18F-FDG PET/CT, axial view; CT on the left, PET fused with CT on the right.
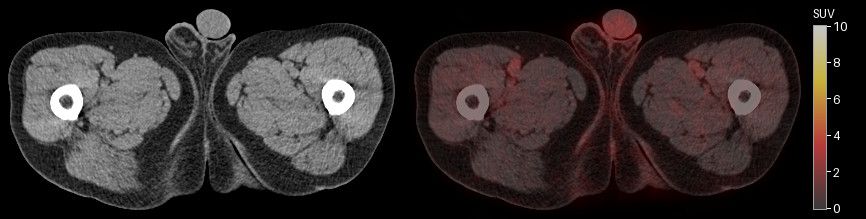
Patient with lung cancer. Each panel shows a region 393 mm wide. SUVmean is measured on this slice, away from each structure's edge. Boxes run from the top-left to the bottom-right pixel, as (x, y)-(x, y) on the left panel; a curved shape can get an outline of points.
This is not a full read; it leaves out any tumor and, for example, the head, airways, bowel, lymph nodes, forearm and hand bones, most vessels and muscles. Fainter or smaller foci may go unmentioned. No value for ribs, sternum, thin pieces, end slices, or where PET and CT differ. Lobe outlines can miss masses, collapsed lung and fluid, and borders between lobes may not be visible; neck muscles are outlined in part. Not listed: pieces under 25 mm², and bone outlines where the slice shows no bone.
Upper thighs.
| Structure | Location | Uptake |
|---|---|---|
| left gluteus maximus | (302, 138)-(339, 166) | mean SUV 0.4 |
| right gluteus maximus | (69, 137)-(133, 183) | mean SUV 0.5 |
| left femur | (322, 79)-(354, 114) | mean SUV 0.5 |
| right femur | (50, 84)-(82, 120) | mean SUV 0.6 |